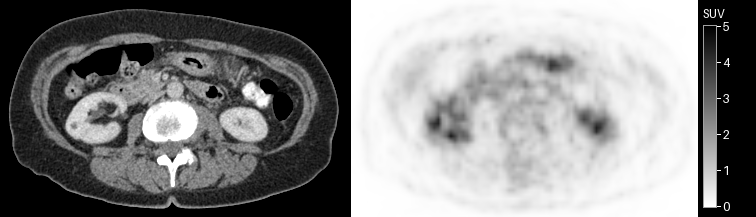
FDG PET/CT, axial view; left: CT; right: PET, darker meaning more uptake.
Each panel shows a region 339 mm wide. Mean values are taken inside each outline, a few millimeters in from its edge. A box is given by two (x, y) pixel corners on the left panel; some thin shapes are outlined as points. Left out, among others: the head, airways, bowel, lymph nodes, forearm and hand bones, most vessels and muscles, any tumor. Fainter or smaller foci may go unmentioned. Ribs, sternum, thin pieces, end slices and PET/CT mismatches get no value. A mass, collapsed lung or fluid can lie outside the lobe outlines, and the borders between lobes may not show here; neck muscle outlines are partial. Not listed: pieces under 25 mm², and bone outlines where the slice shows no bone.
Abdominal level.
Outlined structures:
Left kidney: (220, 108)-(267, 141); SUVmean 2.6
Right kidney: (66, 92)-(126, 142); SUVmean 2.4
Pancreas: (134, 71)-(154, 90)
Stomach: (172, 52)-(213, 75) and (226, 59)-(239, 73); SUVmean 2.7
Aorta: (166, 82)-(183, 96); SUVmean 1.6
Inferior vena cava: (144, 91)-(160, 101)
Left deep back muscles: (180, 149)-(251, 188); SUVmean 0.6
Right deep back muscles: (95, 157)-(166, 190); SUVmean 0.7
Left psoas: (200, 109)-(222, 139); SUVmean 0.8
Right psoas: (127, 116)-(140, 144); SUVmean 0.8
Vertebrae (parts of two levels): (143, 103)-(196, 141) and (183, 149)-(196, 162) and outline (178, 154) (183, 154) (186, 161) (177, 166) (174, 172) (174, 184) (172, 185) (171, 171) (165, 164) (158, 164) (158, 157) (165, 156) (173, 163)